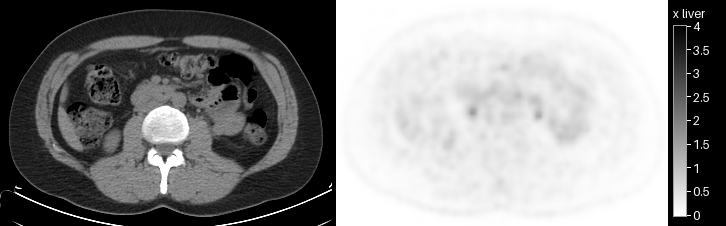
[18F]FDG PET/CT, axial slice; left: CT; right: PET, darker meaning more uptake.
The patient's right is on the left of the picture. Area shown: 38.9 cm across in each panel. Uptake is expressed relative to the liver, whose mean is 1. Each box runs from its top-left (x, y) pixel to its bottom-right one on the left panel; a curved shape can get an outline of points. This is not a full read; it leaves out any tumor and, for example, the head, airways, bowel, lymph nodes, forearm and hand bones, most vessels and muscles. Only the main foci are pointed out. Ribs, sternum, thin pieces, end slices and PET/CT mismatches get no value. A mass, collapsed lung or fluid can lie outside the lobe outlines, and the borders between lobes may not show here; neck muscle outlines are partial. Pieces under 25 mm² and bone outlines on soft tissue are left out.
Abdominal level.
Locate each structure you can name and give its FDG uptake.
[{"structure": "right kidney", "location": "(105, 130) to (119, 150)"}, {"structure": "liver", "location": "(57, 105) to (82, 150) and (60, 84) to (68, 102)"}, {"structure": "pancreas", "location": "(142, 82) to (147, 85)"}, {"structure": "aorta", "location": "(171, 92) to (186, 106)"}, {"structure": "inferior vena cava", "location": "(140, 101) to (156, 110)"}, {"structure": "left deep back muscles", "location": "(170, 161) to (233, 201)", "uptake": "mean uptake 0.2 times the liver's"}, {"structure": "right deep back muscles", "location": "(95, 163) to (158, 200)", "uptake": "mean uptake 0.2 times the liver's"}, {"structure": "left psoas", "location": "(189, 118) to (210, 151)", "uptake": "mean uptake 0.2 times the liver's"}, {"structure": "right psoas", "location": "(123, 117) to (140, 152)", "uptake": "mean uptake 0.3 times the liver's"}, {"structure": "vertebrae (parts of two levels)", "location": "(143, 106) to (188, 138) and (147, 149) to (154, 162) and (174, 150) to (184, 163) and outline (156, 155) (164, 165) (171, 156) (174, 156) (177, 162) (166, 173) (165, 192) (161, 191) (161, 170) (152, 163)"}]